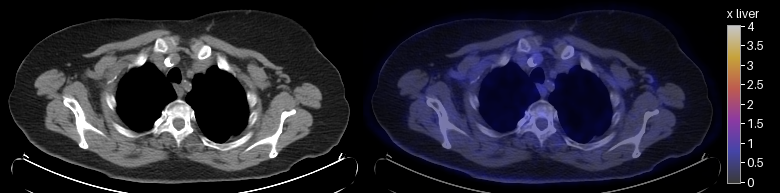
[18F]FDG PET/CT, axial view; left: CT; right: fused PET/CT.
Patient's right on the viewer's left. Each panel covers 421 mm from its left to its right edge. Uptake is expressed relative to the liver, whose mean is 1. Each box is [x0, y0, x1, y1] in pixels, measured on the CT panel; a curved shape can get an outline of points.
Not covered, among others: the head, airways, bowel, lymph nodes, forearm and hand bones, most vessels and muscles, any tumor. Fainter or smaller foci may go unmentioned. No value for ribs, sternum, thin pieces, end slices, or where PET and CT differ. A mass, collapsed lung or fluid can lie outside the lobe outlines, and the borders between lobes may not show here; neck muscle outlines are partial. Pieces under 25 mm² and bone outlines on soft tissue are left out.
Lower neck and top of the chest.
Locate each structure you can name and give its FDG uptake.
[{"structure": "upper lobe of the left lung", "location": "[187, 67, 247, 142]", "uptake": "about 0.2 x liver"}, {"structure": "upper lobe of the right lung", "location": "[116, 64, 175, 131]", "uptake": "about 0.3 x liver"}, {"structure": "left paraspinal muscles", "location": "[183, 135, 201, 152]", "uptake": "about 0.4 x liver"}, {"structure": "right paraspinal muscles", "location": "[151, 132, 174, 150]", "uptake": "about 0.4 x liver"}, {"structure": "left clavicle", "location": "[198, 45, 211, 58]"}, {"structure": "right clavicle", "location": "[152, 39, 167, 51]"}, {"structure": "left scapula", "location": "outline 291,109 294,113 287,116 282,123 276,144 278,146 275,147 277,153 274,157 269,157 272,146 270,144 252,146 274,134 280,123 281,114"}, {"structure": "right scapula", "location": "outline 65,95 76,100 85,114 85,120 101,132 86,130 83,135 86,137 85,148 79,145 75,114 64,104"}, {"structure": "vertebrae (parts of two levels)", "location": "[165, 100, 189, 116] and outline 186,115 192,131 178,144 174,135 167,130 156,135 154,133 156,128 171,116 173,116 172,126 177,131 181,130 185,126 185,121 181,116"}, {"structure": "right ribs", "location": "[134, 56, 145, 67] and [107, 97, 115, 109] and [154, 112, 165, 128] and [116, 125, 139, 136]"}, {"structure": "left ribs", "location": "[218, 58, 229, 71] and [247, 94, 255, 106] and [191, 112, 194, 119] and [249, 113, 255, 125] and outline 247,135 248,137 243,142 224,150 211,146 203,140 203,138 206,138 216,143 231,143"}]